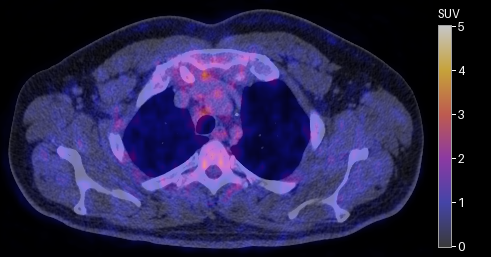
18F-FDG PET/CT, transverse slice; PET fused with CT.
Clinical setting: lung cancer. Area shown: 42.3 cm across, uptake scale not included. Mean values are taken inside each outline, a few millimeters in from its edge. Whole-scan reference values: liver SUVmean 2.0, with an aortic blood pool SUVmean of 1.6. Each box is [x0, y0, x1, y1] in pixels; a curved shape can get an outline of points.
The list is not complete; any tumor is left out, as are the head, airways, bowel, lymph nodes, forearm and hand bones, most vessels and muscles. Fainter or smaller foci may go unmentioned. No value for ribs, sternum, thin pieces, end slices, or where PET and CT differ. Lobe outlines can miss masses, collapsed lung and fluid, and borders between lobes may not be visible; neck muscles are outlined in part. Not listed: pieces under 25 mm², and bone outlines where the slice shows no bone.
The slice passes through the chest.
[{"structure": "left upper lobe", "location": "[232, 81, 308, 178]", "uptake": "SUVmean about 0.6, well below the liver"}, {"structure": "right upper lobe", "location": "[124, 90, 206, 177]", "uptake": "SUVmean about 0.8, below the liver"}, {"structure": "left deep back muscles", "location": "[218, 185, 254, 213]", "uptake": "SUVmean about 0.9"}, {"structure": "right deep back muscles", "location": "[170, 184, 209, 213]", "uptake": "SUVmean about 0.9"}, {"structure": "left clavicle", "location": "[236, 72, 244, 79]"}, {"structure": "right clavicle", "location": "[179, 66, 193, 81]"}, {"structure": "left scapula", "location": "outline 362,148 367,149 367,156 352,164 336,198 337,205 348,213 345,219 338,220 330,205 316,202 307,204 295,217 289,218 289,212 307,200 329,197 345,176 351,151", "uptake": "SUVmean about 1.0"}, {"structure": "right scapula", "location": "outline 61,146 78,153 85,172 93,180 110,190 117,189 131,195 138,204 89,189 84,197 85,213 76,212 74,208 80,194 75,171 59,155 57,150", "uptake": "SUVmean about 0.8"}, {"structure": "sternum", "location": "[181, 48, 248, 69]"}, {"structure": "vertebra", "location": "outline 212,142 222,145 228,154 229,169 245,179 246,187 227,181 213,193 199,180 178,186 183,174 197,169 201,150", "uptake": "SUVmean about 2.0"}, {"structure": "right ribs", "location": "outline 167,62 169,66 163,70 162,76 164,79 168,77 165,89 153,93 136,107 138,97 153,73 and [110, 134, 123, 160] and outline 194,154 197,155 195,164 184,169 176,180 154,189 144,186 144,182 177,168"}, {"structure": "left ribs", "location": "[255, 54, 279, 81] and [310, 113, 323, 149] and outline 231,157 258,178 294,186 283,192 267,189 258,184 258,181 250,181 243,171 234,168"}]